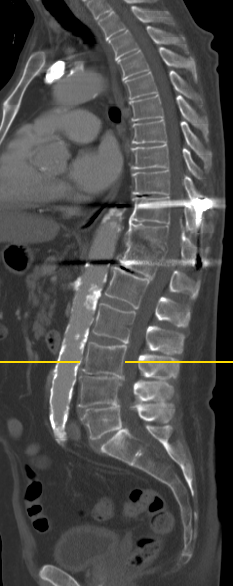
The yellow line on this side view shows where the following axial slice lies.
The slice is at L3.
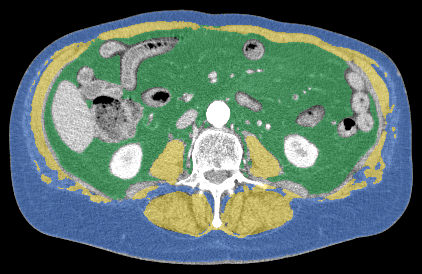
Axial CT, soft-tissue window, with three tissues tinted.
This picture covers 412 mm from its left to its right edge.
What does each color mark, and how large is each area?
Yellow: skeletal muscle, 125 cm²
Blue: subcutaneous fat, 252 cm²
Green: visceral fat, 250 cm²